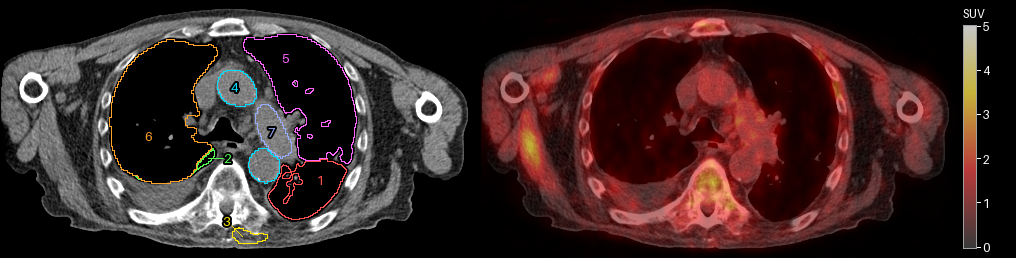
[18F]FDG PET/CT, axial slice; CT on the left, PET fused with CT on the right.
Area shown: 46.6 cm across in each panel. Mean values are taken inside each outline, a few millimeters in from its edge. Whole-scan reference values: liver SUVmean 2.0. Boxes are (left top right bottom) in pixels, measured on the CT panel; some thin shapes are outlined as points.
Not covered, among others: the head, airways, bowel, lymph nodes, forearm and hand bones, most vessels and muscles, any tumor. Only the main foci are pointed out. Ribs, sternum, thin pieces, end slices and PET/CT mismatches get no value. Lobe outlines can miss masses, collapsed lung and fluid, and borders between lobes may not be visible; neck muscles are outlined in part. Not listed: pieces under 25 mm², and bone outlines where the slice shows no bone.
Chest.
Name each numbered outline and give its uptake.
1: left lower lobe, SUVmean 0.5, well below the liver
2: right lower lobe
3: left deep back muscles, SUVmean 1.0
4: aorta, SUVmean 1.5, below the liver
5: left upper lobe, SUVmean 0.4, well below the liver
6: right upper lobe, SUVmean 0.5, well below the liver
7: pulmonary artery, SUVmean 1.6, below the liver
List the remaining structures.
Right deep back muscles: (183 227 220 241); SUVmean 0.8
Left humerus: (416 92 442 122); SUVmean 0.9
Right humerus: (20 72 47 103); SUVmean 0.9
Sternum: (210 18 247 35)
Vertebrae (parts of two levels): (208 161 248 200) and (191 201 260 233); SUVmean 2.3
Right ribs: (115 53 134 70) and (101 93 110 107) and (98 119 106 135) and (101 150 111 166) and (107 177 123 198) and outline 201,195 205,202 192,207 184,219 157,224 140,223 129,213 131,210 151,214 171,213
Left ribs: (312 36 330 47) and (345 64 357 80) and (355 97 365 113) and (358 131 367 150) and (345 167 359 189) and (256 204 265 217) and (309 211 336 230)
Focal uptake at the level of the chest, 17 cm right of the midline, at (43 133 56 162): peak SUV 3.5 in this picture.